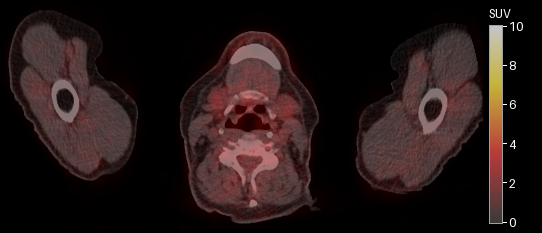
FDG PET/CT, axial view; fused image.
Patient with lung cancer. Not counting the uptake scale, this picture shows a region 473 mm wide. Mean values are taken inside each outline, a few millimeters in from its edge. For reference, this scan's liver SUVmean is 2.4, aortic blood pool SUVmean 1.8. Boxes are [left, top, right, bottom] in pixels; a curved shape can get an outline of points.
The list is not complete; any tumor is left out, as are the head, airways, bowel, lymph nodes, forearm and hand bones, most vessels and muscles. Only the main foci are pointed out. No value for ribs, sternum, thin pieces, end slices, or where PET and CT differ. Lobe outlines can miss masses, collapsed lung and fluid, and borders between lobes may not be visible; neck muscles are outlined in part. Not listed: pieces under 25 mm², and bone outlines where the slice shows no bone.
Level of the middle cervical spine.
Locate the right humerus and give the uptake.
At [52, 80, 78, 122]; SUVmean 0.3.
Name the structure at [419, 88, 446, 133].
Left humerus, SUVmean 0.5.
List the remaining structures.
Cervical vertebra: [220, 140, 277, 188]